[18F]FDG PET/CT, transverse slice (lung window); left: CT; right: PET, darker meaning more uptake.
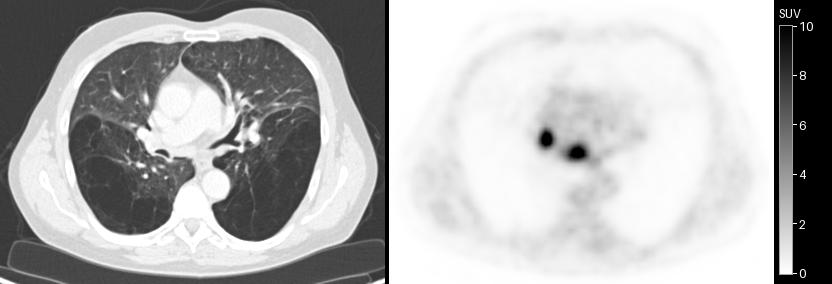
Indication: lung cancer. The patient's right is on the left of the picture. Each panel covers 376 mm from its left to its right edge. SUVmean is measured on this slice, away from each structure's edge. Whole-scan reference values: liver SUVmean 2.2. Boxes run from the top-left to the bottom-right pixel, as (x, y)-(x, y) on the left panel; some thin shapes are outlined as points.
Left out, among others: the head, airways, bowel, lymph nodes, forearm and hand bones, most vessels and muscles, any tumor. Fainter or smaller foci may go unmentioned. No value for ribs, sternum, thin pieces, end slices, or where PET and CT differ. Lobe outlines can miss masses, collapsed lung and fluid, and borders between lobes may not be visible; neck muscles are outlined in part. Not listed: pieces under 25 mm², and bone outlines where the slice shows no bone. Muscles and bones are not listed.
Thoracic level.
Anatomy and uptake:
Left lower lobe: (212, 135)-(317, 240); SUVmean about 0.2, well below the liver
Right lower lobe: (69, 121)-(194, 234); SUVmean about 0.3, well below the liver
Left upper lobe: (181, 37)-(320, 157); SUVmean about 0.3, well below the liver
Right upper lobe: (69, 41)-(188, 151); SUVmean about 0.4, well below the liver
Aorta: (158, 83)-(191, 116) and (202, 169)-(229, 199); SUVmean about 1.8, below the liver
Pulmonary artery: (152, 86)-(221, 145) and (250, 132)-(258, 140); SUVmean about 2.0, similar to the liver
An area of increased uptake lies in the chest, near the midline, next to the pulmonary artery, covering (149, 123)-(210, 165); peak over SUV 10, where the scale ends.